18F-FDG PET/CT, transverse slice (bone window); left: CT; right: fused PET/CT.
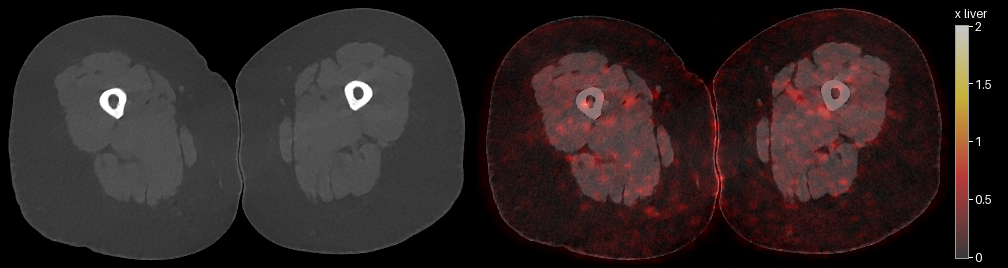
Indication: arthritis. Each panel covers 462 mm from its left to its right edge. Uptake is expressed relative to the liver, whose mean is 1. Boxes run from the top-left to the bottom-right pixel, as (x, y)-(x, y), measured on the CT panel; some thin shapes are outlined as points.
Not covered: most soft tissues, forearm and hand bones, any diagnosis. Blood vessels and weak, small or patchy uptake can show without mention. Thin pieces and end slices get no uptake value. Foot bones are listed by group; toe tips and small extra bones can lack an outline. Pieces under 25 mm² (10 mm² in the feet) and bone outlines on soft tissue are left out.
Thigh level.
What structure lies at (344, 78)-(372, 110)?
Left femur, mean uptake 0.2 times the liver's.
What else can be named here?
Right femur: (98, 85)-(126, 118); mean uptake 0.3 times the liver's